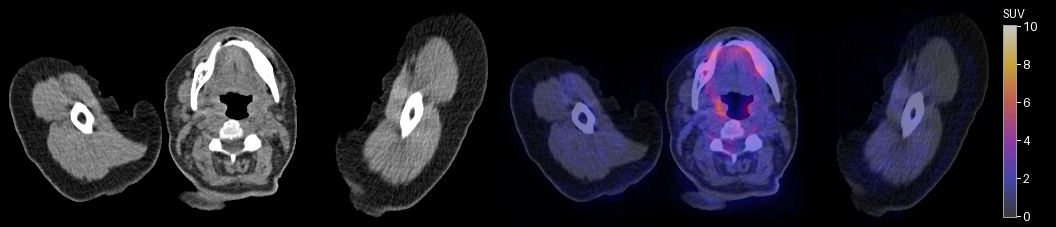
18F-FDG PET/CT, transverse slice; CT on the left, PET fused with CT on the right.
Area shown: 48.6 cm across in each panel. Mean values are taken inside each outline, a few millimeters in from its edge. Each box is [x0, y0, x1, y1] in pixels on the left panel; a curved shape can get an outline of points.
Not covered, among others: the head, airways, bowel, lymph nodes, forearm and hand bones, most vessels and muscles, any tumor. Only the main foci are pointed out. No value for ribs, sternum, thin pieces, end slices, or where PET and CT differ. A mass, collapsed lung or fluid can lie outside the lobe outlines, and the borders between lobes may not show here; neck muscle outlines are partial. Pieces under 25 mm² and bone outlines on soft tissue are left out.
Level of the upper cervical spine.
[{"structure": "left humerus", "location": "[400, 91, 422, 137]", "uptake": "SUVmean 1.2"}, {"structure": "right humerus", "location": "[71, 103, 93, 134]", "uptake": "SUVmean 1.4"}, {"structure": "cervical vertebrae (parts of two levels)", "location": "[223, 120, 238, 130] and [220, 129, 241, 137] and [245, 135, 259, 148] and [210, 140, 219, 150] and [245, 143, 255, 150] and [231, 155, 235, 161]"}]
A focus of increased uptake lies at the level of the upper neck, right of the midline, in front of the spine, at [211, 95, 226, 119]; peak SUV 6.2 in this picture. A focus of increased uptake lies at the level of the upper neck, over 4 cm in front of the spine, at [228, 45, 263, 75]; peak SUV 5.3 in this picture. Focal uptake at the level of the upper neck, over 4 cm in front of the spine, at [200, 48, 224, 79]: peak SUV 5.2 in this picture. There is a focus of increased uptake at the level of the upper neck, left of the midline, in front of the spine (peak SUV 4.8 in this picture), at [242, 103, 249, 113].